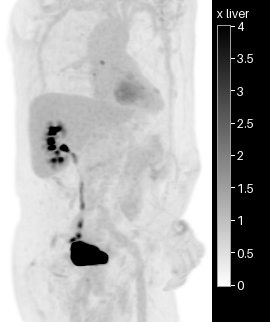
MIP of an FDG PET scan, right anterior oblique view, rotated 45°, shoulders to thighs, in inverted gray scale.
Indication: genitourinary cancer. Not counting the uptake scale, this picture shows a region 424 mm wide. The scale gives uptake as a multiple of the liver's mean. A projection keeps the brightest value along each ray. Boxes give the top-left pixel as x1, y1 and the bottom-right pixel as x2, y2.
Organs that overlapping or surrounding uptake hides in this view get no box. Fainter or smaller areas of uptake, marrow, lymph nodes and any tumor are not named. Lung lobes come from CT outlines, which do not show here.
[{"structure": "heart", "location": "x1=91 y1=58 x2=166 y2=112", "uptake": "peak uptake 2.0 times the liver's mean"}, {"structure": "liver", "location": "x1=28 y1=94 x2=137 y2=181", "uptake": "projected value about 1.1 x the liver's mean"}, {"structure": "right kidney", "location": "x1=35 y1=115 x2=74 y2=174", "uptake": "peak above 4 times the liver's mean, the top of the scale"}, {"structure": "urinary bladder", "location": "x1=67 y1=232 x2=115 y2=269", "uptake": "peak above 4 times the liver's mean, the top of the scale"}]
Focal uptake in the left lung field, in or next to the left lower lobe, at x1=99 y1=60 x2=105 y2=65: peak uptake 2.0 times the liver's mean.
Further increased uptake at x1=76 y1=220 x2=83 y2=228 (peak uptake 3.3 times the liver's mean) lies outside the named organs, though on this projection it may overlap them.